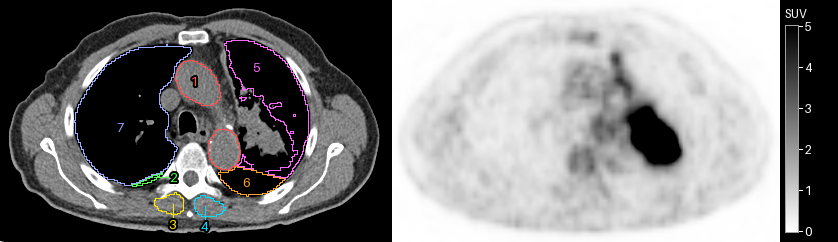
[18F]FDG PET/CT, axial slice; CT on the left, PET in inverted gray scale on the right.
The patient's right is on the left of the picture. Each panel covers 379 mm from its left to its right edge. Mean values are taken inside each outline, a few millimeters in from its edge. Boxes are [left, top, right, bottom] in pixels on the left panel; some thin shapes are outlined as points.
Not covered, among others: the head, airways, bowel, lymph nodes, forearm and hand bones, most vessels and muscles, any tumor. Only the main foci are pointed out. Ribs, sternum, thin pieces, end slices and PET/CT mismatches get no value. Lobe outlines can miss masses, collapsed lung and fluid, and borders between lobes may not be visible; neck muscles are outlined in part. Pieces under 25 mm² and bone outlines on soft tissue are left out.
Chest.
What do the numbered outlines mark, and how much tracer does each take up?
1: aorta, mean SUV 1.9
2: lower lobe of the right lung
3: right paraspinal muscles, mean SUV 1.0
4: left paraspinal muscles, mean SUV 1.1
5: upper lobe of the left lung, mean SUV 0.6
6: lower lobe of the left lung, mean SUV 0.8
7: upper lobe of the right lung, mean SUV 0.6
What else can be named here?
Left scapula: outline 333,143 341,144 342,149 329,159 322,179 308,192 296,198 286,212 281,212 296,196 310,188 321,177 326,165 328,148
Right scapula: outline 44,138 52,141 63,174 78,189 90,195 103,206 97,207 89,197 75,189 61,175 54,156 44,150 40,144
Sternum: [179, 30, 207, 43]
Vertebra: [157, 143, 220, 197]; mean SUV 2.3
Right ribs: [83, 57, 108, 88] and [64, 107, 73, 136] and [165, 165, 174, 177] and outline 81,166 88,167 108,181 114,193 95,185 84,173
Left ribs: [288, 58, 310, 94] and [306, 129, 316, 156] and [207, 168, 217, 181] and [258, 183, 293, 203]
An area of increased uptake lies in the left lung field, in or next to the upper lobe of the left lung, covering [233, 105, 289, 165]; peak above the display maximum of SUV 5.